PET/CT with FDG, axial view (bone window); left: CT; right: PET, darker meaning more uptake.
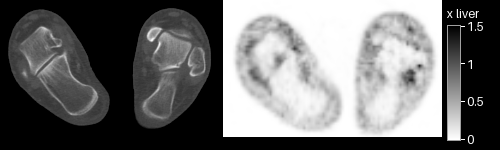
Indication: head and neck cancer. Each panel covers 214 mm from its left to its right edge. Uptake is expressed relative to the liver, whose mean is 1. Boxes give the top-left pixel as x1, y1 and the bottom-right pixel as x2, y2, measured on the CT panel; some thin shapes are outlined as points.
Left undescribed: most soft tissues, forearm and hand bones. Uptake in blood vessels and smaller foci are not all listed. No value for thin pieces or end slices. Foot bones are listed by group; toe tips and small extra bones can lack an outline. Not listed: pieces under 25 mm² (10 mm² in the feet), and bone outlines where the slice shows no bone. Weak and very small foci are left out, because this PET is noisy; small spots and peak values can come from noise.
Ankle or foot level.
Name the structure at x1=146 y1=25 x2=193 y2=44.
Left tibia.
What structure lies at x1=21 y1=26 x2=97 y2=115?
Right tarsal bones, mean uptake 0.2 times the liver's.
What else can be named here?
Left fibula: x1=186 y1=46 x2=205 y2=77; mean uptake 0.3 times the liver's
Left tarsal bones: x1=141 y1=30 x2=193 y2=119; mean uptake 0.1 times the liver's
Right fibula: x1=21 y1=64 x2=30 y2=78